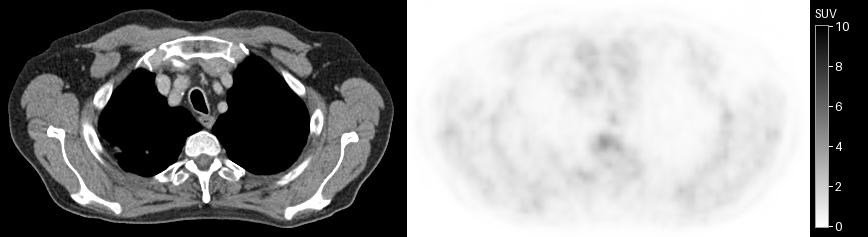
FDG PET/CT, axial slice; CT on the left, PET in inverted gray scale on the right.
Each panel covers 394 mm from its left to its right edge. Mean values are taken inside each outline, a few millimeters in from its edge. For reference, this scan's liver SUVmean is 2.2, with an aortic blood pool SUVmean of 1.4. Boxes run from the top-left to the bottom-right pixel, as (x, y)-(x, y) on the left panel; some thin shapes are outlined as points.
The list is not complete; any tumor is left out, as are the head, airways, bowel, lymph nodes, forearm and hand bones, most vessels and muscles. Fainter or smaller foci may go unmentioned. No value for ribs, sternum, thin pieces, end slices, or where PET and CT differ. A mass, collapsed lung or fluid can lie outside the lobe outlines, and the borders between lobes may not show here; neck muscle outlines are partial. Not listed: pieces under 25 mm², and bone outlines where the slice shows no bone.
Chest.
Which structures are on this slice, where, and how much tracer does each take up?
Structures:
Left upper lobe: (213, 59)-(308, 173); SUVmean 0.3, well below the liver
Right upper lobe: (99, 69)-(198, 175); SUVmean 0.5, well below the liver
Left deep back muscles: (210, 177)-(238, 198); SUVmean 0.9
Right deep back muscles: (170, 177)-(198, 199); SUVmean 1.0
Right clavicle: (170, 58)-(182, 65)
Left scapula: outline (349, 132) (355, 132) (357, 140) (344, 147) (338, 167) (322, 188) (321, 194) (328, 202) (320, 208) (305, 208) (287, 217) (286, 208) (308, 200) (334, 169) (341, 153) (341, 138); SUVmean 1.1
Right scapula: outline (50, 126) (63, 130) (66, 157) (86, 186) (99, 198) (119, 204) (117, 212) (97, 201) (81, 203) (73, 198) (72, 195) (80, 189) (80, 183) (64, 159) (60, 141) (48, 135); SUVmean 1.1
Sternum: (162, 36)-(232, 58)
Vertebrae (parts of two levels): (186, 131)-(220, 155) and (212, 159)-(220, 168) and (186, 160)-(195, 167) and outline (189, 168) (195, 168) (199, 171) (214, 169) (208, 177) (208, 201) (203, 199) (203, 188) (198, 176) and (219, 168)-(238, 181) and (173, 171)-(188, 184); SUVmean 2.8
Right ribs: (135, 56)-(151, 70) and (93, 85)-(111, 108) and (84, 126)-(101, 162) and (155, 160)-(184, 181)
Left ribs: (284, 73)-(305, 95) and (310, 111)-(322, 135) and (224, 160)-(244, 175) and (279, 162)-(306, 182)